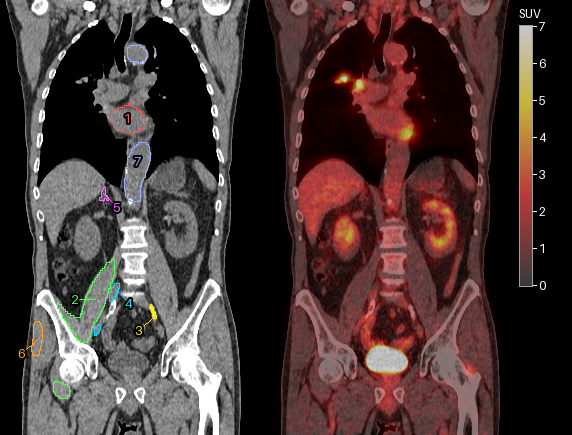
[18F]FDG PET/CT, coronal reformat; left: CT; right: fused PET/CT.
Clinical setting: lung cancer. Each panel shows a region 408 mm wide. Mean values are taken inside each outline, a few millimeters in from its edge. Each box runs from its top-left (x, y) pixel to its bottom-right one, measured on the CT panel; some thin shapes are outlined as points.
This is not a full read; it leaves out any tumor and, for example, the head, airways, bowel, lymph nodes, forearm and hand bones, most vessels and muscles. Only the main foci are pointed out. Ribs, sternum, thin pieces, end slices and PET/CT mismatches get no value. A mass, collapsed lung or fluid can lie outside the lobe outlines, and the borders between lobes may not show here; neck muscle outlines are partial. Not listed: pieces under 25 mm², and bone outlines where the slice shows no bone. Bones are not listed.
The plane lies in the middle of the trunk.
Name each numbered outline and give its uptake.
1: left atrium, SUVmean 1.8
2: right iliopsoas, SUVmean 0.9
3: left iliac artery
4: right iliac or femoral vein
5: right adrenal gland
6: right gluteus medius, SUVmean 0.8
7: aorta, SUVmean 1.6
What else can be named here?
Left adrenal gland: (153, 191) to (157, 194)
Urinary bladder: (108, 349) to (148, 370); peak above SUV 7, the top of the scale
Left kidney: (163, 201) to (197, 258); SUVmean 2.8
Right kidney: (74, 216) to (100, 260); SUVmean 2.8
Liver: (40, 159) to (105, 245); SUVmean 2.3
Left lower lobe: (146, 105) to (218, 179); SUVmean 0.4
Right lower lobe: (38, 116) to (125, 185); SUVmean 0.3
Right middle lobe: (45, 99) to (103, 121); SUVmean 0.5
Left upper lobe: (135, 19) to (210, 115); SUVmean 0.4
Right upper lobe: (46, 21) to (112, 100); SUVmean 0.4
Pancreas: (178, 191) to (187, 196)
Spleen: (193, 159) to (215, 188)
Stomach: (149, 157) to (185, 190); SUVmean 0.8
Left thyroid lobe: (136, 0) to (141, 10)
Right thyroid lobe: (111, 0) to (118, 6)
Right iliac artery: outline (113, 300) (115, 300) (116, 304) (114, 312) (112, 314) (109, 314) (107, 318) (105, 318) (101, 323) (98, 323) (101, 317) (108, 314) (109, 306) (111, 305) (111, 302)
Left iliac vein: (136, 296) to (148, 308) and (157, 322) to (163, 336)
Pulmonary artery: (100, 84) to (127, 102) and (135, 75) to (152, 87); SUVmean 1.8
Left gluteus medius: (209, 298) to (229, 363); SUVmean 0.9
Left gluteus minimus: (199, 311) to (216, 365); SUVmean 0.8
Right gluteus minimus: (42, 309) to (54, 353); SUVmean 0.7
Left iliopsoas: outline (153, 240) (159, 247) (175, 289) (176, 310) (180, 311) (183, 307) (192, 304) (199, 292) (192, 312) (175, 333) (171, 335) (167, 333) (150, 290) (149, 257); SUVmean 0.8
Increased uptake in or close to the left kidney lies at (174, 238) to (186, 246), (185, 208) to (189, 213) and (187, 221) to (191, 226); highest among them: peak SUV 4.9 in this picture. On PET there is increased uptake at (86, 229) to (93, 241), in or next to the right kidney (peak SUV 5.0 in this picture).
A focus of increased uptake lies in the right lung field, in or next to the right upper lobe, at (77, 73) to (91, 83); peak above SUV 7, the top of the scale. There is a focus of increased uptake in the chest, right of the midline, next to the right upper lobe and the pulmonary artery (peak SUV 6.5 in this picture), at (92, 79) to (104, 91).